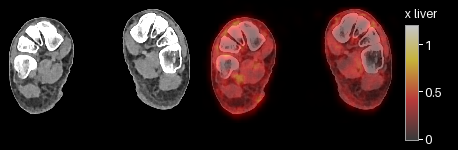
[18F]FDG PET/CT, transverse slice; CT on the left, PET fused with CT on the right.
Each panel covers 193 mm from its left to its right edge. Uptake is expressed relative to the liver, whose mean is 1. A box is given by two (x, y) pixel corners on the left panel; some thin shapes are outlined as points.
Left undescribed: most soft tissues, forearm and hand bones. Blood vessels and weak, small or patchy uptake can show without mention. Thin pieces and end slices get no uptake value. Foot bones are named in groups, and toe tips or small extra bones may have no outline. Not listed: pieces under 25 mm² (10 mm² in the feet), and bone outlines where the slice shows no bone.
Ankle or foot level.
On this slice:
Left tarsal bones: (132, 13)-(181, 72); about 0.2 x liver
Right tarsal bones: (15, 22)-(61, 78); about 0.2 x liver